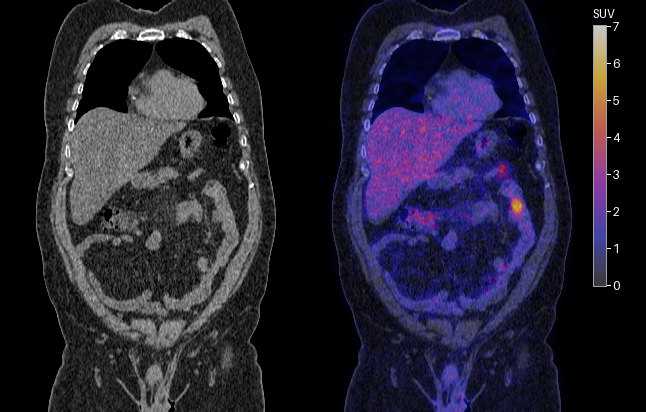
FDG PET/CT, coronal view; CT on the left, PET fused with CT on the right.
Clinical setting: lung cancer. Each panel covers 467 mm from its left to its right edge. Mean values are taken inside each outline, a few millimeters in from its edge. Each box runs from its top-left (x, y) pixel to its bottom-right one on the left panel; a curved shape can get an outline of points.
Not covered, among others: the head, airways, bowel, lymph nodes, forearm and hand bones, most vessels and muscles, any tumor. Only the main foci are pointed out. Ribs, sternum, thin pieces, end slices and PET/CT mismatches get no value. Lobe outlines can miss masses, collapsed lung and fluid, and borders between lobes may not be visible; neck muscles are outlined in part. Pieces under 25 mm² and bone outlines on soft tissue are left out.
The plane lies in the front part of the trunk.
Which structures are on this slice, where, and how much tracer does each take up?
On this slice:
Liver: (69, 107) to (184, 224); SUVmean about 2.3
Right middle lobe: (76, 82) to (128, 119); SUVmean about 0.5, well below the liver
Left upper lobe: (155, 37) to (231, 117); SUVmean about 0.6, well below the liver
Right upper lobe: (82, 39) to (151, 91); SUVmean about 0.5, well below the liver
Pancreas: (146, 167) to (178, 190); SUVmean about 1.5, below the liver
Stomach: (179, 131) to (201, 158) and (130, 172) to (150, 188); SUVmean about 1.6, below the liver
Myocardium: (164, 77) to (203, 119); SUVmean about 1.6, below the liver
Right atrium: (129, 84) to (138, 93)
Left ventricle: (173, 82) to (197, 113); SUVmean about 1.7, below the liver
Right ventricle: (137, 69) to (175, 121); SUVmean about 1.5, below the liver
Sternum: (139, 28) to (162, 40)
Right ribs: (113, 34) to (117, 40) and (95, 45) to (100, 53) and (84, 66) to (88, 74) and (79, 84) to (81, 93) and (73, 101) to (76, 109) and (69, 120) to (73, 130) and (66, 144) to (69, 156)
Left ribs: (184, 36) to (189, 38) and (202, 43) to (209, 51) and (215, 58) to (218, 66) and (221, 79) to (224, 87) and (228, 96) to (231, 104) and (233, 112) to (238, 123) and (241, 137) to (245, 145) and (240, 161) to (247, 168)
Further areas of uptake in the abdomen or pelvis: (215, 199) to (225, 212); peak SUV 5.7 in this picture.